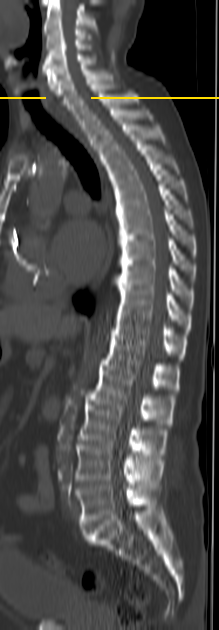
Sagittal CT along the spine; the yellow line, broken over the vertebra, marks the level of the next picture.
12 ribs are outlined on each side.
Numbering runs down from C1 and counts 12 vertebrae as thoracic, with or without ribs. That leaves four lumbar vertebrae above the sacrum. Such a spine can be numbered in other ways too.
Level: C7.
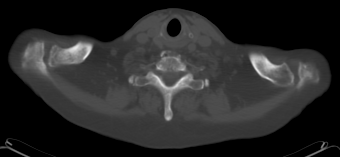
CT, axial slice, bone window.
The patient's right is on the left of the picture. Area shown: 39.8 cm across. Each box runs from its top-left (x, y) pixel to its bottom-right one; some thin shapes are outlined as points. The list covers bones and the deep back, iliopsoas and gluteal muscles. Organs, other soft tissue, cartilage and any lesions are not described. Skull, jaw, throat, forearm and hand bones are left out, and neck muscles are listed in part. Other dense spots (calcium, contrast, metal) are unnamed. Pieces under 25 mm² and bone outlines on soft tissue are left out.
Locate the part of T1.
Outline (149, 72) (159, 77) (168, 87) (189, 74) (194, 80) (202, 80) (203, 86) (200, 89) (187, 87) (177, 91) (171, 97) (171, 118) (167, 120) (164, 116) (165, 100) (162, 92) (151, 84) (134, 84) (136, 77) (145, 76).
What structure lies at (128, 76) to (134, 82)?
Right 1st rib.
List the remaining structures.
Left clavicle: (250, 54) to (293, 84)
C7 vertebra: (156, 56) to (185, 71) and (193, 67) to (202, 71)
Right deep back muscles: (138, 88) to (160, 111)
Right scapula: (25, 42) to (46, 74)
Left scapula: (298, 64) to (311, 86)
Left deep back muscles: (174, 91) to (197, 114)
Right clavicle: (48, 43) to (91, 66)